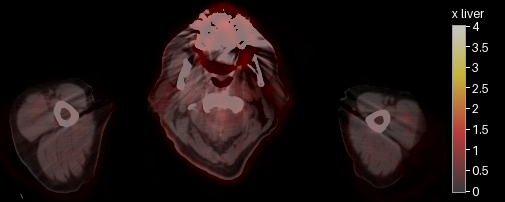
FDG PET/CT, axial view; fused image.
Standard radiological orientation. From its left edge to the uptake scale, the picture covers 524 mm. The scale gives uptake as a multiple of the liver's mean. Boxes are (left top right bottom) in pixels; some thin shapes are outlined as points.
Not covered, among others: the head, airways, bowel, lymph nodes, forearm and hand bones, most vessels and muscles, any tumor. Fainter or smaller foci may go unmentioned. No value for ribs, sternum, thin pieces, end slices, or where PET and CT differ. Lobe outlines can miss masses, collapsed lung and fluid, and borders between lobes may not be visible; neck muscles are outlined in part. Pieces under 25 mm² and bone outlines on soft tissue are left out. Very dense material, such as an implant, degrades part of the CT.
Level of the upper cervical spine.
Structures:
Left humerus: (366 110 389 131); mean uptake 0.3 times the liver's
Right humerus: (54 101 78 126); mean uptake 0.3 times the liver's
Cervical vertebrae (parts of two levels): (205 94 242 112) and (203 99 209 111) and (188 104 195 109); mean uptake 0.4 times the liver's